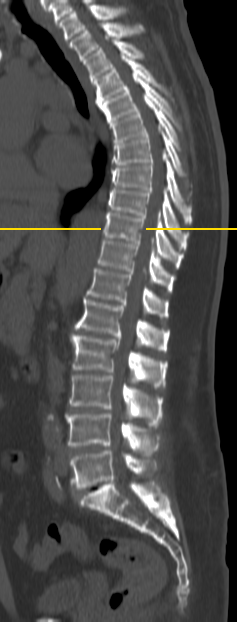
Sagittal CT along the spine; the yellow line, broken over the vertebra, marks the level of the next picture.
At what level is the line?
The line crosses the T10 vertebral body.
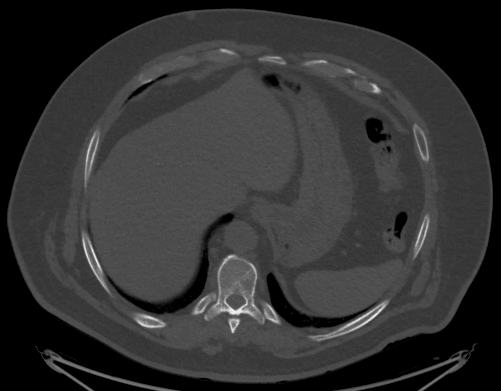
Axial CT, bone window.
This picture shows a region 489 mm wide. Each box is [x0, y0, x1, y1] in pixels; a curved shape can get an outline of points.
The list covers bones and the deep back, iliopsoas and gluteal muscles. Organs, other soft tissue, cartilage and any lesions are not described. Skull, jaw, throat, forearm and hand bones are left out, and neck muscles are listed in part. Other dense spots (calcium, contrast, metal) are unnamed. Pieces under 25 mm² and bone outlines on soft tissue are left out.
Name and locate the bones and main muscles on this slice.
Anatomy:
- Part of T9: [228, 318, 239, 331]
- T10 vertebra: [205, 255, 264, 323]
- Left 7th rib: [414, 126, 428, 163]
- Left 8th rib: [412, 217, 428, 259]
- Left 9th rib: outline 384,302 386,304 374,317 352,331 317,341 307,337 328,334
- Left 10th rib: [259, 301, 279, 323]
- Right 6th rib: [138, 75, 146, 84]
- Right 7th rib: [85, 132, 98, 189]
- Right 8th rib: outline 83,235 93,250 111,296 97,279 88,262 83,247
- Right 9th rib: [135, 315, 165, 327]
- Right 10th rib: [193, 293, 215, 314]
- Sternum: [263, 57, 281, 63]
- Left deep back muscles: [239, 319, 295, 351]
- Right deep back muscles: [168, 318, 227, 345]